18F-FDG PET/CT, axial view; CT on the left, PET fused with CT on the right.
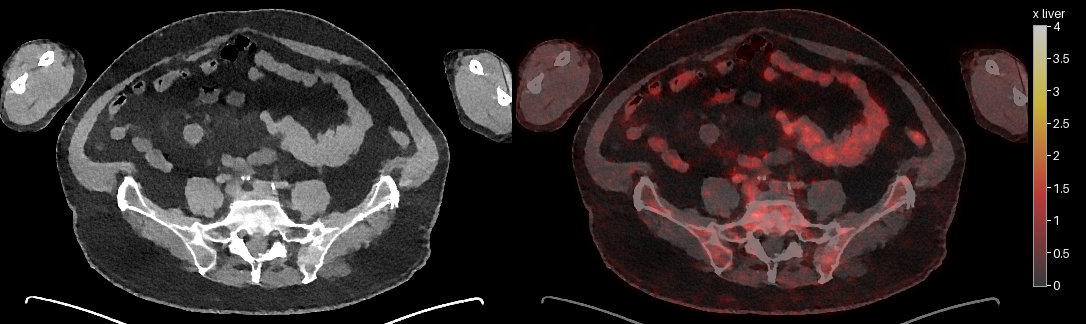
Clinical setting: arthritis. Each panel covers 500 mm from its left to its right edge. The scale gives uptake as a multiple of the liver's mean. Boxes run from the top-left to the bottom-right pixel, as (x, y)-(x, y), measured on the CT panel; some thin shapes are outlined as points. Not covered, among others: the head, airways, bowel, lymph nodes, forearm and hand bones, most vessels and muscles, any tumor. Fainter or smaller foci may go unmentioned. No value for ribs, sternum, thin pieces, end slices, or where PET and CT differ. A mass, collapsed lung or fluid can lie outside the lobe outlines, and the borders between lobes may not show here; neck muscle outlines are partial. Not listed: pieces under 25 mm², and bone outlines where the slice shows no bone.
The slice passes through the pelvis.
Left iliac artery: (272, 180)-(288, 188). The right iliac artery is at (240, 166)-(253, 181). Left iliac vein: (252, 180)-(276, 196). The right common iliac vein is at (226, 180)-(240, 194). The left deep back muscles are at (263, 259)-(297, 285), mean uptake 0.3 times the liver's. Right deep back muscles (214, 256)-(248, 284): mean uptake 0.3 times the liver's. Left gluteus maximus: (328, 263)-(347, 275). Left gluteus medius (328, 208)-(391, 261): mean uptake 0.2 times the liver's. The right gluteus medius is at outline (127, 214) (140, 215) (170, 231) (185, 245) (190, 256) (180, 258) (147, 238) (126, 221), mean uptake 0.2 times the liver's. The left psoas is at (291, 180)-(327, 214), mean uptake 0.2 times the liver's. Left iliacus: outline (371, 189) (373, 190) (367, 201) (350, 218) (336, 224) (328, 224) (324, 221) (324, 217) (334, 212) (345, 211) (356, 206). Right psoas (186, 179)-(220, 211): mean uptake 0.2 times the liver's. Right iliacus: (157, 208)-(191, 222). Left ilium outline (381, 174) (389, 174) (397, 184) (400, 193) (397, 206) (382, 207) (339, 233) (324, 253) (314, 281) (302, 282) (301, 254) (312, 246) (324, 228) (343, 227) (361, 213) (373, 198): mean uptake 0.6 times the liver's. Right ilium, outline (129, 174) (150, 210) (173, 224) (183, 227) (194, 224) (203, 243) (215, 254) (215, 264) (205, 275) (199, 273) (192, 253) (180, 236) (143, 213) (118, 207) (116, 190), mean uptake 0.6 times the liver's. Sacrum, outline (241, 199) (271, 199) (295, 224) (318, 222) (323, 225) (323, 230) (303, 244) (285, 241) (277, 229) (268, 235) (258, 230) (252, 233) (238, 230) (235, 236) (244, 249) (253, 259) (261, 259) (259, 278) (254, 281) (252, 265) (237, 253) (230, 253) (231, 241) (212, 241) (196, 229) (196, 224) (214, 224) (225, 219) (233, 202) and (265, 244)-(286, 259), mean uptake 0.7 times the liver's.